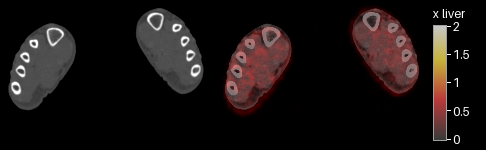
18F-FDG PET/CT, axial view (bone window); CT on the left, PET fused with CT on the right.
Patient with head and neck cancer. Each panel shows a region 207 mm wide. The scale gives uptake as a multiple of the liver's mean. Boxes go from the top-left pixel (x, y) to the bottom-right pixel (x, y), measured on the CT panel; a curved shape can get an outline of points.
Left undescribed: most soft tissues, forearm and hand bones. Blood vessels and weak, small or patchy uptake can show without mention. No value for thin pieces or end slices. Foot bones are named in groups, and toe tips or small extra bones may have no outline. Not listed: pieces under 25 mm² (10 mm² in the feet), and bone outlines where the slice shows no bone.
Ankle or foot level.
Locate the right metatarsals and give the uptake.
At (46, 27) to (63, 47) and (15, 51) to (29, 78) and (11, 81) to (21, 95) and (29, 39) to (38, 48); about 0.1 x liver.
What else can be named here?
Left metatarsals: (146, 12) to (163, 31) and (180, 36) to (194, 62) and (190, 63) to (200, 77) and (171, 23) to (181, 32); about 0.1 x liver